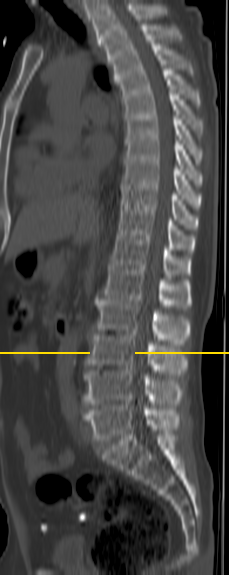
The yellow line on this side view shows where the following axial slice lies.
The slice is at L3.
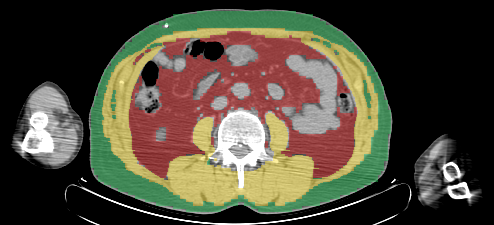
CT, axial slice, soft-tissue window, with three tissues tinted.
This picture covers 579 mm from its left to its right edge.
Tissue areas on this L3 slice:
Yellow: skeletal muscle, 195 cm²
Red: visceral fat, 202 cm²
Green: subcutaneous fat, 154 cm²